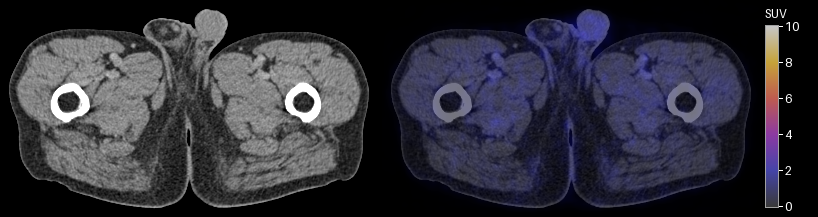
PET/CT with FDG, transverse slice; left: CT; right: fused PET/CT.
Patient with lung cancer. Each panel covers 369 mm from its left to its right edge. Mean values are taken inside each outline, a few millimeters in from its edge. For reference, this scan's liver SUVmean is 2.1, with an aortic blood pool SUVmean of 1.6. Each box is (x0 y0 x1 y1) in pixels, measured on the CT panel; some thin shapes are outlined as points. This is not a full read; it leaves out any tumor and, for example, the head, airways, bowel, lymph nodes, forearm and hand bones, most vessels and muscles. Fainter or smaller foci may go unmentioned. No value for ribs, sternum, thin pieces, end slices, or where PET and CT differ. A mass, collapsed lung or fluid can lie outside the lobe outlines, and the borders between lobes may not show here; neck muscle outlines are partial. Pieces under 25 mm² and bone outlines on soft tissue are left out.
Upper thighs.
Left gluteus maximus (233 134 332 187): mean SUV 0.5. The right gluteus maximus is at (45 134 144 188), mean SUV 0.5. The left femur is at (285 82 320 121), mean SUV 0.4. Right femur (51 83 89 121): mean SUV 0.4.